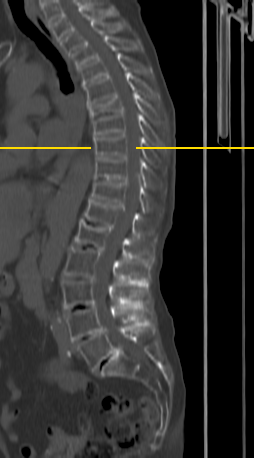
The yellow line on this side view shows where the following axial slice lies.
The line runs through the body of T9.
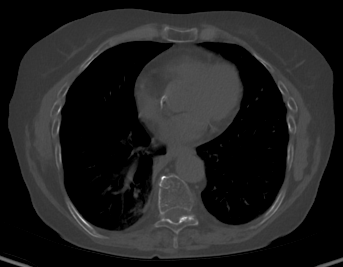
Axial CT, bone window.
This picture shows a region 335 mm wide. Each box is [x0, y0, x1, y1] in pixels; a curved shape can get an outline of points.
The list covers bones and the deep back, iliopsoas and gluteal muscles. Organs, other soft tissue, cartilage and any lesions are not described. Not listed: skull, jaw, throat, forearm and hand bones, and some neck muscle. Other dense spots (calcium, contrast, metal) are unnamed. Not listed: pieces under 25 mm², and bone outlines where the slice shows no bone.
[{"structure": "part of T8", "location": "[174, 236, 176, 246]"}, {"structure": "T9 vertebra", "location": "[148, 176, 197, 232]"}, {"structure": "sternum", "location": "[164, 27, 195, 41]"}, {"structure": "left deep back muscles", "location": "[180, 229, 224, 246]"}, {"structure": "right deep back muscles", "location": "[134, 230, 171, 247]"}, {"structure": "right ribs", "location": "[79, 45, 105, 71] and [57, 85, 67, 99] and [51, 103, 59, 117] and [52, 118, 59, 137] and [55, 146, 60, 169] and [68, 202, 107, 238]"}, {"structure": "left ribs", "location": "[257, 57, 274, 73] and [279, 83, 287, 95] and [288, 98, 297, 112] and [288, 117, 295, 133] and [287, 146, 292, 167] and [251, 192, 283, 228]"}]